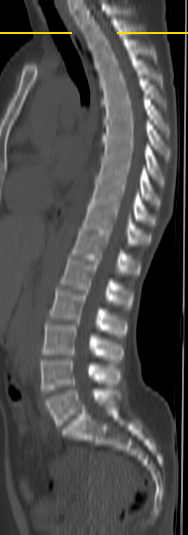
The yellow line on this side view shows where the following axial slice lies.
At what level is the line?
Level: T2.
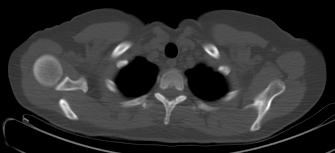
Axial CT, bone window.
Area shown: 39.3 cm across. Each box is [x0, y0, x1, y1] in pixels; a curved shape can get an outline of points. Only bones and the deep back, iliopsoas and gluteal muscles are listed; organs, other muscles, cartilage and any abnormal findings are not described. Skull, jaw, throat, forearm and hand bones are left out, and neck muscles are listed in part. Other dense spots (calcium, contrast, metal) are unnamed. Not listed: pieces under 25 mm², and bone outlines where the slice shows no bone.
T2 vertebra at [160, 71, 183, 90] and outline 156,93 158,96 169,101 180,96 185,97 185,99 178,102 172,108 166,124 164,122 166,109 163,103 156,98. Part of T3: [142, 100, 151, 107]. Left 1st rib at [218, 61, 229, 74]. Left 2nd rib: [224, 91, 236, 101]. Left 3rd rib at [197, 103, 214, 110]. Right 1st rib at [115, 54, 127, 67]. Right 2nd rib: [106, 80, 116, 91]. Right 3rd rib: [122, 93, 151, 106]. The left clavicle is at [205, 45, 220, 60]. The right clavicle is at [111, 43, 129, 59]. Right humerus: [32, 53, 64, 87]. The left scapula is at [250, 79, 285, 130]. The right scapula is at [54, 76, 87, 92] and [58, 98, 76, 118]. The left deep back muscles are at [173, 103, 196, 122]. Right deep back muscles at [140, 102, 163, 120].